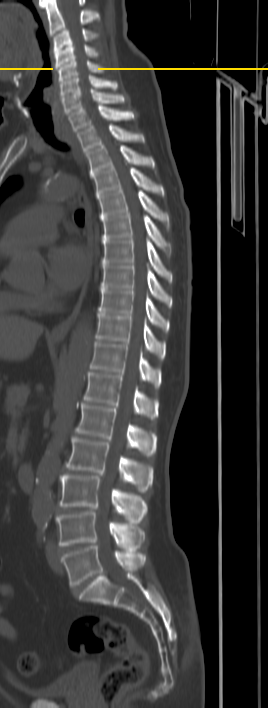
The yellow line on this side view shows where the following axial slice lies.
The line runs through the body of C5.
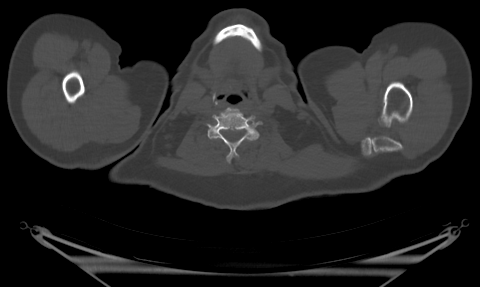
Axial CT, bone window.
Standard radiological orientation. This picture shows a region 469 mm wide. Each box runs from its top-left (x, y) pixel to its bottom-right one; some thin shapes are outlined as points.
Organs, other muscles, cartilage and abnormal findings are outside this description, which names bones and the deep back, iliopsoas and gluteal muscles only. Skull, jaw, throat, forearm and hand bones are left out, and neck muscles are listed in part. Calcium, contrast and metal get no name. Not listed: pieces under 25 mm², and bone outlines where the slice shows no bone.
Labeled structures:
C5: (207, 112) to (261, 161)
Left clavicle: (362, 138) to (371, 154)
Left humerus: (380, 81) to (412, 129)
Right humerus: (62, 70) to (84, 103)
Left scapula: (372, 130) to (401, 151)
Left paraspinal muscles (part): (243, 148) to (257, 162)